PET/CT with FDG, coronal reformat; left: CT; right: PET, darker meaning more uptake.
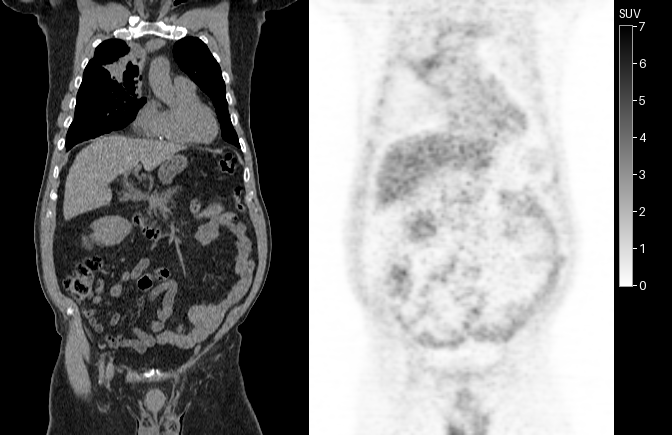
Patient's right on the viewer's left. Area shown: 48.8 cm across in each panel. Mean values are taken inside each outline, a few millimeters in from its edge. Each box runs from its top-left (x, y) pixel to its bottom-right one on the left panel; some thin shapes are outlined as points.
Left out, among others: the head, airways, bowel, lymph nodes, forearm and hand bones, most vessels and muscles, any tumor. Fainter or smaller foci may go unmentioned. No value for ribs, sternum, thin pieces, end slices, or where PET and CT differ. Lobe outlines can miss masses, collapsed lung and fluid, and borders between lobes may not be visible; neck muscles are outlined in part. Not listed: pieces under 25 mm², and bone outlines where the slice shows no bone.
The plane lies in the front part of the trunk.
Outlined structures:
- Right kidney: (90, 216) to (130, 245); SUVmean 2.3, similar to the liver
- Liver: (63, 135) to (184, 218); SUVmean 2.4
- Left upper lobe: outline (184, 37) (197, 37) (200, 39) (217, 62) (224, 84) (224, 96) (231, 128) (236, 133) (238, 145) (233, 141) (224, 140) (221, 136) (220, 122) (212, 99) (178, 65) (173, 55) (173, 47) (176, 41); SUVmean 0.5, well below the liver
- Pancreas: (153, 186) to (182, 201) and (147, 202) to (158, 216) and (153, 219) to (156, 224); SUVmean 1.3, below the liver
- Stomach: (157, 154) to (187, 183); SUVmean 2.1, similar to the liver
- Myocardium: (181, 103) to (219, 143); SUVmean 1.9, below the liver
- Right atrium: (132, 97) to (162, 138); SUVmean 1.4, below the liver
- Left ventricle: (192, 112) to (213, 138); SUVmean 1.4, below the liver
- Right ventricle: (159, 92) to (200, 141); SUVmean 1.6, below the liver
- Aorta: (149, 56) to (173, 104); SUVmean 1.5, below the liver
- Right femoral artery: (98, 354) to (103, 378)
- Right femoral vein: (105, 360) to (112, 378)
- Portal and splenic vein: (140, 193) to (163, 205) and (133, 165) to (140, 173)
- Pulmonary artery: (173, 77) to (194, 91); SUVmean 1.5, below the liver
- Right iliopsoas: (76, 324) to (89, 357)
- Right pubic bone near the pubic tubercle: (143, 369) to (152, 376)
- Right ilium: (66, 306) to (72, 314)
- Right clavicle: (129, 17) to (138, 25)
- Sternum: (131, 21) to (170, 38)
- Right ribs: (113, 30) to (125, 36) and (93, 39) to (99, 46) and (82, 58) to (87, 68) and (75, 77) to (81, 87) and (70, 99) to (75, 108) and (63, 116) to (70, 126) and (58, 139) to (62, 149) and (53, 165) to (57, 177) and (49, 189) to (55, 198)
- Left ribs: (178, 28) to (186, 38) and (200, 37) to (206, 42) and (213, 52) to (219, 61) and (223, 71) to (228, 81) and (226, 94) to (231, 104) and (231, 114) to (236, 125) and (239, 139) to (245, 151) and (244, 167) to (248, 179)
A focus of increased uptake lies in the chest, right of the midline, at (117, 60) to (125, 68); peak SUV 3.8 in this picture.